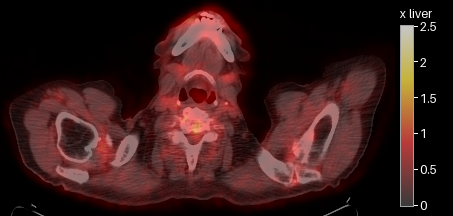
FDG PET/CT, transverse slice; fused image.
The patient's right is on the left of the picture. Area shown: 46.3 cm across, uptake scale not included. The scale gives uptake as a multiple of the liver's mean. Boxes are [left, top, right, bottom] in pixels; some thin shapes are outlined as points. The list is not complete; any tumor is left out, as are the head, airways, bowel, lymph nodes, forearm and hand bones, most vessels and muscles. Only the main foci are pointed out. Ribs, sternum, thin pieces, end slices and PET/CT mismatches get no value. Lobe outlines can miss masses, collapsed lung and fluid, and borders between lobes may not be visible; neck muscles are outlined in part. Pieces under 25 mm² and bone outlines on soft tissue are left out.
Level of the lower cervical spine.
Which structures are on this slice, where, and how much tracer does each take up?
[{"structure": "left deep back muscles (part)", "location": "[198, 146, 219, 175]", "uptake": "mean uptake 0.4 times the liver's"}, {"structure": "right deep back muscles (part)", "location": "[162, 146, 183, 173]", "uptake": "mean uptake 0.5 times the liver's"}, {"structure": "left clavicle", "location": "[259, 151, 293, 183]", "uptake": "mean uptake 0.3 times the liver's"}, {"structure": "right clavicle", "location": "[109, 136, 135, 166]", "uptake": "mean uptake 0.3 times the liver's"}, {"structure": "left humerus", "location": "[294, 104, 338, 167]", "uptake": "mean uptake 0.3 times the liver's"}, {"structure": "right humerus", "location": "[56, 112, 98, 163]", "uptake": "mean uptake 0.2 times the liver's"}, {"structure": "left scapula", "location": "[293, 160, 320, 183]", "uptake": "mean uptake 0.4 times the liver's"}, {"structure": "right scapula", "location": "[57, 167, 87, 182]", "uptake": "mean uptake 0.3 times the liver's"}, {"structure": "cervical vertebrae (parts of three levels)", "location": "[184, 108, 204, 115] and [170, 112, 222, 131] and outline 169,132 181,133 190,145 196,145 206,134 216,134 216,138 201,143 195,165 190,170 185,149 180,143 165,136", "uptake": "mean uptake 1.0 times the liver's"}]